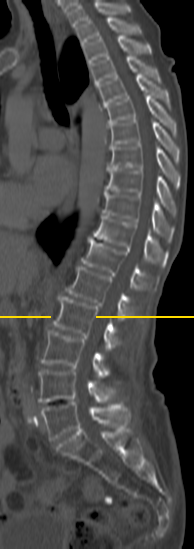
Sagittal CT along the spine; the yellow line, broken over the vertebra, marks the level of the next picture.
Level: L2.
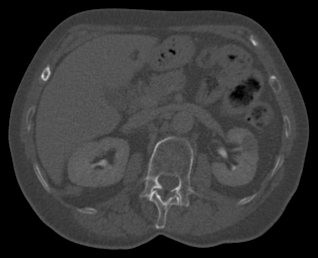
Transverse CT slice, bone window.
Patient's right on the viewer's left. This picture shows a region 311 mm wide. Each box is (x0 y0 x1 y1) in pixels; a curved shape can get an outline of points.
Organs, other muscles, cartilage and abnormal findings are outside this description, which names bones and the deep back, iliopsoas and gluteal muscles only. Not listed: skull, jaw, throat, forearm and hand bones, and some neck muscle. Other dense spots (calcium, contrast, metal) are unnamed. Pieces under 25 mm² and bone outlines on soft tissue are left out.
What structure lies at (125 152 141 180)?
Right psoas.
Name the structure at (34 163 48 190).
Right 11th rib.
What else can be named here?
Left 12th rib: (239 194 255 202)
Right deep back muscles: (93 200 153 233)
L2 vertebra: (140 135 195 205)
Left 9th rib: (270 75 279 91)
Right 10th rib: (26 106 35 128)
Right 9th rib: (42 65 50 80)
Right 12th rib: (77 208 95 213)
Left psoas: (196 154 210 188)
Part of L1: (150 191 178 228)
Left 11th rib: (273 155 282 173)
Left 10th rib: (283 115 290 136)
Left deep back muscles: (170 200 233 231)